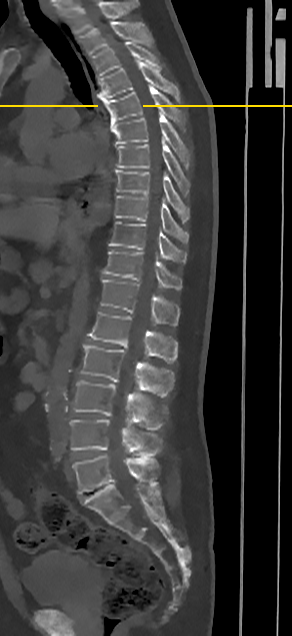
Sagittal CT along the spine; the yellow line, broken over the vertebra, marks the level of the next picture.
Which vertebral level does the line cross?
The slice is at T5.
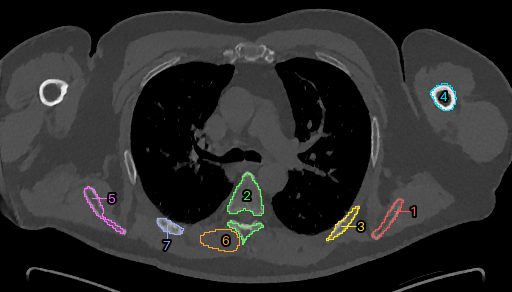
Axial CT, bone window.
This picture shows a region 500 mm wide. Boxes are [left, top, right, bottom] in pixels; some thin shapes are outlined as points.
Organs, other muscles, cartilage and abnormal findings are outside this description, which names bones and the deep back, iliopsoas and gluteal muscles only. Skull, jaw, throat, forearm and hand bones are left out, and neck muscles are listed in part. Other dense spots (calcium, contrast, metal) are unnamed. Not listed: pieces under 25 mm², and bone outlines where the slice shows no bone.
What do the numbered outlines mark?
1: left scapula
2: T5 vertebra
3: left 5th rib
4: left humerus
5: right scapula
6: right deep back muscles
7: right 5th rib
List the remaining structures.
Left 3rd rib: [320, 55, 350, 74]
Left 4th rib: [371, 117, 379, 166]
Right 3rd rib: [140, 58, 179, 86]
Right 4th rib: [124, 151, 136, 183]
Sternum: [233, 43, 267, 60]
Right humerus: [38, 77, 68, 105]
Left deep back muscles: [249, 231, 290, 256]